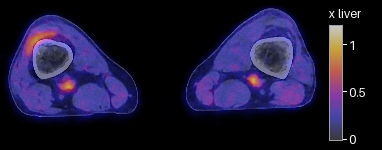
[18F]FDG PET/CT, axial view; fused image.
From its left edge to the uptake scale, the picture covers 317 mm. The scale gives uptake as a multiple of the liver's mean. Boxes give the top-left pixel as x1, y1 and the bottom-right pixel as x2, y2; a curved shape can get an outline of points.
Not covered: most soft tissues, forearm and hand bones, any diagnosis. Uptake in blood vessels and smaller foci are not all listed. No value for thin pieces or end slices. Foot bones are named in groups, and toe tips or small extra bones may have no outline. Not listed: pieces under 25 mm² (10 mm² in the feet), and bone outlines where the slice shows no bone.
The slice passes through the thighs.
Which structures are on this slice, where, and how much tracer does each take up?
Left femur x1=251 y1=36 x2=293 y2=78: mean uptake 0.1 times the liver's. Right femur, x1=33 y1=39 x2=72 y2=78, mean uptake 0.1 times the liver's.